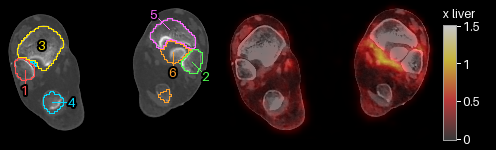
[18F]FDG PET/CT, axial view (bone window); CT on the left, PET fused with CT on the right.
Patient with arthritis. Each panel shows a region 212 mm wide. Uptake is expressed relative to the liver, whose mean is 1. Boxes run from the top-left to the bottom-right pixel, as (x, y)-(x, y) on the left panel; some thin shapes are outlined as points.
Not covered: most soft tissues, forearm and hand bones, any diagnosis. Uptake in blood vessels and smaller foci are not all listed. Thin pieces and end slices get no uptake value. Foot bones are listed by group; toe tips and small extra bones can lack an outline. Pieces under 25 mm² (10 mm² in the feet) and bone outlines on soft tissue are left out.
Ankle or foot level.
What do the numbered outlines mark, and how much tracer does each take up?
1: right fibula, about 0.1 x liver
2: left fibula, about 0.1 x liver
3: right tibia, about 0.1 x liver
4: right tarsal bones
5: left tibia, about 0.1 x liver
6: left tarsal bones
There is a focus of increased uptake in the left ankle or foot, next to the left tarsal bones (up to 1.1 x liver), at (154, 48)-(177, 67). Blood vessels and other physiologic uptake can look like this, as can disease.